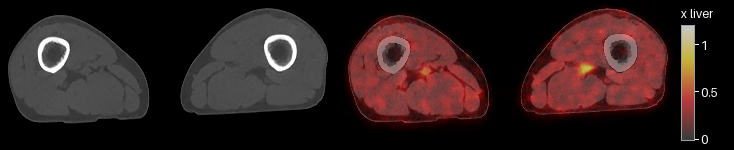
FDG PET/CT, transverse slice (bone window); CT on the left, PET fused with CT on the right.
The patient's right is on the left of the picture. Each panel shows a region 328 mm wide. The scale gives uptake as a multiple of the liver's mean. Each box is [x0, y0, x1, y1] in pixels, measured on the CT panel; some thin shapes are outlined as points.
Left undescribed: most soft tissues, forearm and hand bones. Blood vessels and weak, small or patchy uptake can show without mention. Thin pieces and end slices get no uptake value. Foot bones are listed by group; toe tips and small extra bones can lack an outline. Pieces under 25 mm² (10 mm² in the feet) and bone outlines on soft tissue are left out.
Thigh level.
The left femur is at [264, 33, 298, 70], mean uptake 0.1 times the liver's. Right femur, [37, 34, 70, 73], mean uptake 0.1 times the liver's.